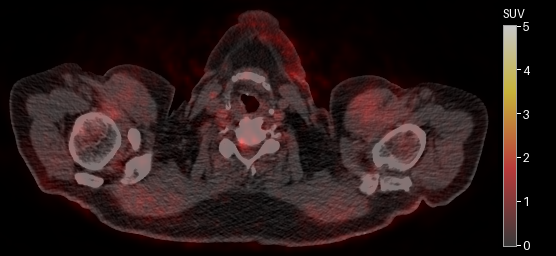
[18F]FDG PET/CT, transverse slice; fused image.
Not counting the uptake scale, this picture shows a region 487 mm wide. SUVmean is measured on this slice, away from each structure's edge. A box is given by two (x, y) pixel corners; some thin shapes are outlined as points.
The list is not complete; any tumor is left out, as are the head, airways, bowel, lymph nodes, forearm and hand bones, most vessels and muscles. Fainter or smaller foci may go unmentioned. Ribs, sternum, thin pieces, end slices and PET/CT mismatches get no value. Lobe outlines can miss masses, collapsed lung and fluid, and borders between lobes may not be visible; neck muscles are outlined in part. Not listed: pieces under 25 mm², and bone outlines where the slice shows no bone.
The slice passes through the middle of the neck.
On this slice:
Left deep back muscles (part): (255, 160)-(279, 186); SUVmean 0.2
Right deep back muscles (part): (208, 160)-(236, 185); SUVmean 0.2
Left clavicle: (359, 174)-(378, 193)
Right clavicle: (121, 152)-(151, 183); SUVmean 0.3
Left humerus: (372, 123)-(425, 172); SUVmean 0.4
Right humerus: (69, 112)-(121, 170); SUVmean 0.4
Left scapula: (379, 172)-(410, 190); SUVmean 0.2
Right scapula: (76, 171)-(102, 187) and (128, 129)-(140, 150); SUVmean 0.3
Cervical vertebrae (parts of two levels): (235, 118)-(279, 143) and (220, 126)-(228, 132) and (258, 140)-(279, 154) and outline (223, 140) (228, 140) (230, 141) (230, 142) (232, 144) (233, 144) (233, 145) (235, 147) (236, 147) (237, 152) (239, 153) (239, 155) (241, 156) (242, 158) (244, 158) (245, 160) (251, 160) (252, 158) (253, 158) (254, 156) (256, 155) (258, 152) (260, 151) (260, 149) (261, 149) (263, 146) (263, 144) (265, 144) (266, 143) (270, 143) (268, 143) (267, 145) (263, 146) (262, 147) (261, 151) (257, 153) (257, 154) (259, 155) (258, 155) (256, 159) (255, 159) (253, 161) (253, 162) (252, 162) (250, 164) (250, 165) (248, 166) (246, 165) (246, 164) (244, 162) (243, 162) (243, 161) (241, 159) (240, 159) (240, 158) (238, 157) (238, 156) (236, 154) (235, 154) (234, 152) (232, 152) (231, 154) (228, 156) (228, 157) (226, 157) (225, 155) (223, 155) (222, 154) (222, 152) (220, 151) (220, 143) (221, 143) and (251, 166)-(254, 174); SUVmean 0.5